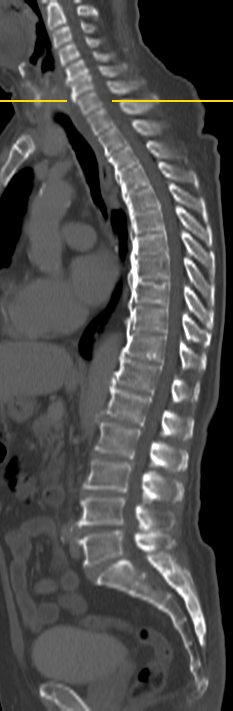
The yellow line on this side view shows where the following axial slice lies.
Level: C7.
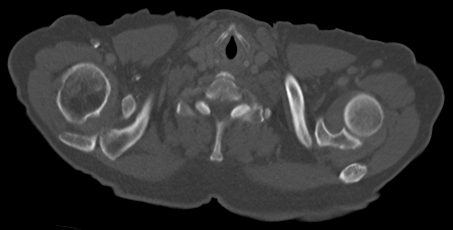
Axial CT, bone window.
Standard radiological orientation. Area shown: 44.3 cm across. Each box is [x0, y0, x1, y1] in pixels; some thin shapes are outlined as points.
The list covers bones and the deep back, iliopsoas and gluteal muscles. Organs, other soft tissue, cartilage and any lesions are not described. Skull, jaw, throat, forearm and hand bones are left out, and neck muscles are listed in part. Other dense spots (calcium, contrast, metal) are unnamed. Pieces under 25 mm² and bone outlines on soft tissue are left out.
C7 vertebra: [181, 72, 242, 100] and [197, 106, 208, 113]. The part of T1 is at [231, 104, 263, 123] and [211, 121, 223, 160] and [177, 101, 193, 116] and [197, 101, 210, 113]. Left 1st rib: [263, 109, 270, 116]. Left clavicle at [284, 73, 313, 148]. Right clavicle: [99, 99, 150, 159]. The left humerus is at [343, 92, 383, 140]. Right humerus at [57, 62, 110, 123]. Left scapula at [313, 118, 366, 150] and [339, 162, 366, 183]. Right scapula: [60, 131, 100, 151] and [121, 96, 135, 119]. The left deep back muscles (part) are at [226, 123, 254, 159]. Right deep back muscles (part) at [180, 118, 210, 149].